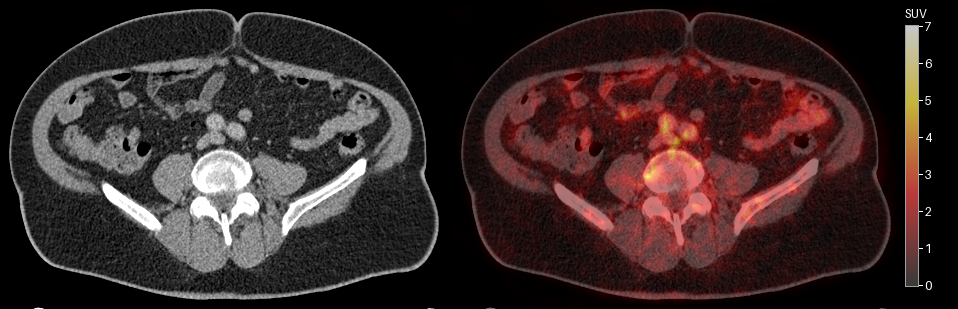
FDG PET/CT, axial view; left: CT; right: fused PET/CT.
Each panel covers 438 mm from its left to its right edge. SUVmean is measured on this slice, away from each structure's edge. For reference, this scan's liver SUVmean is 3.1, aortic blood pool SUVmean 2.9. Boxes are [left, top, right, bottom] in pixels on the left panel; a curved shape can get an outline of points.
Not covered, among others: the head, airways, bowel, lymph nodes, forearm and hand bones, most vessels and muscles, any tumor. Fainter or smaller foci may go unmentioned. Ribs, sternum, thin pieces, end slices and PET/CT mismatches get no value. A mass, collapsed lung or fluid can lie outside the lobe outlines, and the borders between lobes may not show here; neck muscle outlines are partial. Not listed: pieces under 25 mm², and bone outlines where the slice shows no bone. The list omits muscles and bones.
Lower abdomen, at the iliac crests.
Structures:
- Left common iliac artery: [226, 123, 245, 141]; SUVmean 3.1, similar to the liver
- Right common iliac artery: [206, 114, 224, 130]; SUVmean 3.5, similar to the liver
- Left common iliac vein: [211, 133, 224, 144]
- Right common iliac vein: [197, 134, 212, 148]